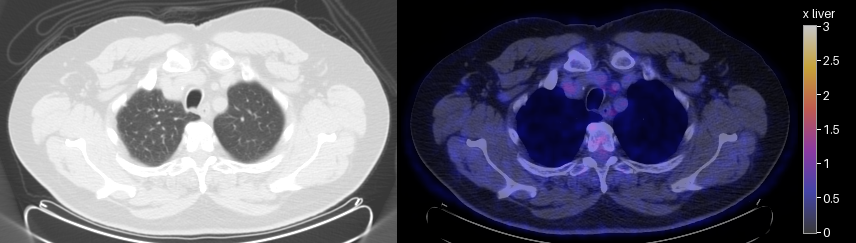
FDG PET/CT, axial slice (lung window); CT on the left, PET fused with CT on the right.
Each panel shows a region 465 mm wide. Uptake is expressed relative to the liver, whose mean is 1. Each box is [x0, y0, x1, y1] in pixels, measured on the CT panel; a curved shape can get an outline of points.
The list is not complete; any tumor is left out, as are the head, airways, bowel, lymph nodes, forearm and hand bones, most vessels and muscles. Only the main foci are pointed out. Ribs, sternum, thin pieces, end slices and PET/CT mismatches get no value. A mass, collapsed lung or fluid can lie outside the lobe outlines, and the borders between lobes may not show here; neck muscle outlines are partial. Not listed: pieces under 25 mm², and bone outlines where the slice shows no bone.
Lower neck and top of the chest.
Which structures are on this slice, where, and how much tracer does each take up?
Left upper lobe, [214, 81, 284, 162], mean uptake 0.3 times the liver's. Right upper lobe [116, 89, 198, 166]: mean uptake 0.3 times the liver's. Left deep back muscles, [206, 170, 233, 191], mean uptake 0.5 times the liver's. The right deep back muscles are at [167, 170, 197, 195], mean uptake 0.5 times the liver's. Left clavicle, [211, 51, 234, 69], mean uptake 0.4 times the liver's. The right clavicle is at [162, 50, 189, 71], mean uptake 0.6 times the liver's. Left scapula outline 321,133 334,134 335,138 323,142 315,157 297,173 295,182 299,188 273,190 272,183 295,171 313,155: mean uptake 0.4 times the liver's. Right scapula: outline 80,138 85,142 89,160 112,180 132,186 135,189 133,194 124,189 116,189 105,196 98,196 98,191 104,185 102,176 87,162 79,148 66,144 67,140. Vertebrae (parts of three levels) [187, 122, 210, 133] and [187, 129, 212, 151] and [207, 157, 215, 162] and [169, 158, 193, 175] and [191, 163, 211, 192] and [214, 163, 230, 172]: mean uptake 0.8 times the liver's. Right ribs: [138, 74, 155, 89] and [112, 96, 124, 111] and [109, 129, 117, 144] and outline 120,155 126,162 142,168 159,167 170,163 178,156 185,157 163,174 143,176 119,164 116,157. Left ribs at [242, 67, 254, 80] and [273, 89, 287, 108] and [284, 125, 292, 140] and [212, 136, 216, 142] and [219, 155, 281, 172].